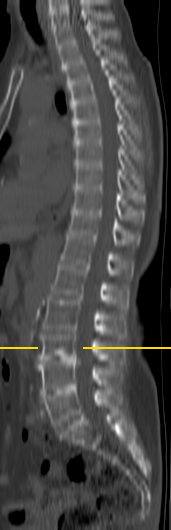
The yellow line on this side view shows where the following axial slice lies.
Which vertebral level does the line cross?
The line crosses the L3 vertebral body.
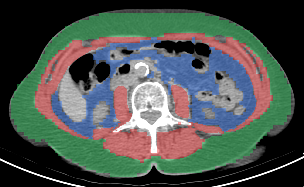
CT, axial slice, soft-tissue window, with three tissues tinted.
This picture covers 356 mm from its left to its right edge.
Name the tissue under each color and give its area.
Red: skeletal muscle, 105 cm²
Blue: visceral fat, 83 cm²
Green: subcutaneous fat, 175 cm²